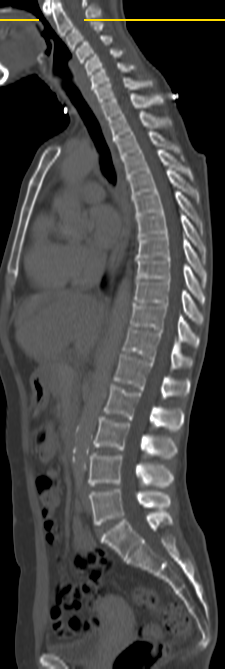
Sagittal CT along the spine; the yellow line, broken over the vertebra, marks the level of the next picture.
The line runs through the body of C2.
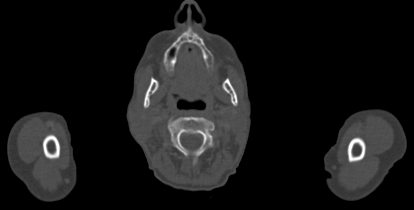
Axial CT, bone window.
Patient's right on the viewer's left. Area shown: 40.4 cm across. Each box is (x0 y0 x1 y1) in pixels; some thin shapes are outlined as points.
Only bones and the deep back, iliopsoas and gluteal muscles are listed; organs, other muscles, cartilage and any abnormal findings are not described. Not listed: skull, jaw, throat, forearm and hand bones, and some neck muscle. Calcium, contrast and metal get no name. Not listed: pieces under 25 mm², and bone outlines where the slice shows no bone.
The C2 vertebra is at (169 116 214 155). Left humerus at (347 137 365 163). The right humerus is at (43 134 60 159).